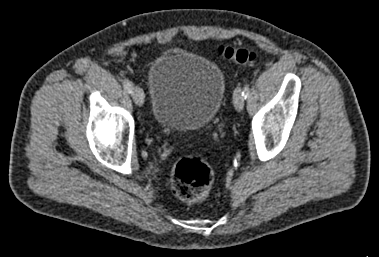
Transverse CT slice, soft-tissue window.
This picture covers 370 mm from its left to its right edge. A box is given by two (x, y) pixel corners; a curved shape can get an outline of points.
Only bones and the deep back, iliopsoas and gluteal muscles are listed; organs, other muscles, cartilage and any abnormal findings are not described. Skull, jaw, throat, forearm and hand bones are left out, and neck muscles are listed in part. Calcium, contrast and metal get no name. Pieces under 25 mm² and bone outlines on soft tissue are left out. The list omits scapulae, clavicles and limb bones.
Pelvis.
| Structure | Location |
|---|---|
| left hip bone | (252, 74)-(299, 161) |
| right hip bone | (86, 92)-(133, 173) |
| sacrum | (172, 217)-(225, 233) |
| left gluteus maximus | outline (342, 155) (350, 157) (351, 178) (341, 190) (300, 202) (260, 224) (250, 227) (234, 224) (241, 212) (278, 183) |
| right gluteus maximus | outline (34, 155) (128, 195) (160, 215) (167, 225) (159, 231) (149, 230) (40, 193) (31, 178) |
| left gluteus medius | (285, 77)-(348, 171) |
| right gluteus medius | (29, 86)-(62, 161) |
| left gluteus minimus | (286, 74)-(317, 153) |
| right gluteus minimus | (63, 89)-(93, 159) |
| left iliopsoas | (248, 54)-(293, 110) |
| right iliopsoas | (86, 66)-(128, 107) |